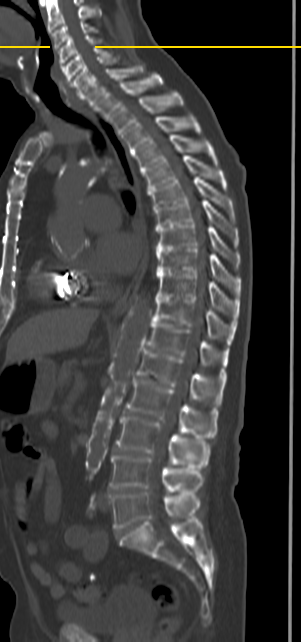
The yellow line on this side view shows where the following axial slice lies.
Level: C4.
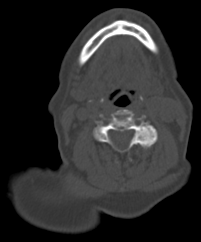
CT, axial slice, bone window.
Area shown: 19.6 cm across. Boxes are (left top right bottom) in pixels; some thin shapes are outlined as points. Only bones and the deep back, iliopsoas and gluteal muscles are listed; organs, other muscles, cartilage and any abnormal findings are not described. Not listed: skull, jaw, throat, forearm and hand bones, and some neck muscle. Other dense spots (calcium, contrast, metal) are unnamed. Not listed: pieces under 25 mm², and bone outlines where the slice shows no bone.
Part of C3 at (115 110 130 115). The C4 vertebra is at (94 113 156 147).